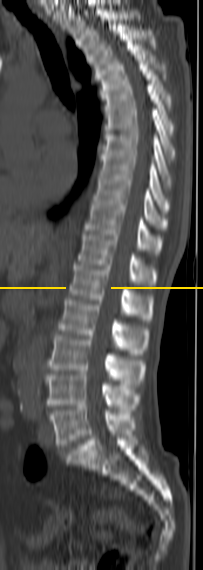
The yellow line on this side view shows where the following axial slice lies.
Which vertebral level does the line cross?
Level: L1.
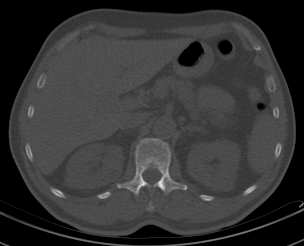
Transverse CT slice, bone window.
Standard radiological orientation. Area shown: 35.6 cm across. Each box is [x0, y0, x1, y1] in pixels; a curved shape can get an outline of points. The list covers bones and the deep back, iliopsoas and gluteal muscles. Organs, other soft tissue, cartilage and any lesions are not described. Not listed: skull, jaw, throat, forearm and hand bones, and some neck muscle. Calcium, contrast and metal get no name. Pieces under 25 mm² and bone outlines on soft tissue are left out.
The L1 vertebra is at [117, 138, 186, 194]. The left rib 8 is at [267, 77, 275, 91]. Left rib 9: [273, 107, 278, 117]. Left rib 10: [275, 144, 281, 157]. Left rib 11: [243, 186, 255, 195]. Left rib 12 at [199, 195, 213, 200]. Right rib 8: [37, 74, 44, 88]. Right rib 9 at [28, 106, 33, 117]. Right rib 10 at [25, 144, 32, 161]. Right rib 11 at [51, 188, 64, 197]. Right rib 12 at [98, 192, 110, 198]. The left paraspinal muscles are at [158, 192, 227, 219]. The right paraspinal muscles are at [73, 193, 144, 221]. Right psoas muscle: [127, 166, 130, 174].